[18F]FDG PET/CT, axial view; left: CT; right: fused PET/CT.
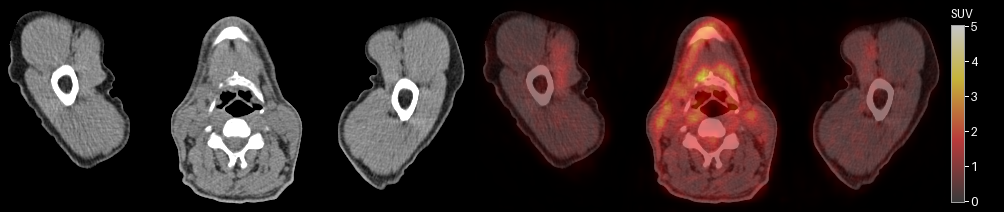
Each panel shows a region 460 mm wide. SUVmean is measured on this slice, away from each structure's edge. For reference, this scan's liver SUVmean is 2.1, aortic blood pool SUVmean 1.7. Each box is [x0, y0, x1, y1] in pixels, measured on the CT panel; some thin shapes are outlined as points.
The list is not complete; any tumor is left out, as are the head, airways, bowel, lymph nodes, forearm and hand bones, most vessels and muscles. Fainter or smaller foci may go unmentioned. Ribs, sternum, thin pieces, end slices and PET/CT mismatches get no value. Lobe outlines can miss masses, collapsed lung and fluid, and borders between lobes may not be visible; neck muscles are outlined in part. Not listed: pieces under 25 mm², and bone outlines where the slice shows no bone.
Level of the middle cervical spine.
The left humerus is at [392, 78, 418, 120], SUVmean 0.6. The right humerus is at [51, 65, 77, 105], SUVmean 0.6. Cervical vertebrae (parts of two levels) at [223, 119, 248, 136] and [206, 126, 210, 132] and [251, 134, 260, 139] and outline 215,137 219,137 231,153 239,153 249,140 254,142 260,140 262,147 251,147 245,151 245,167 241,167 239,158 233,165 229,165 231,160 228,154 222,148 211,147 208,144 209,140.
Focal uptake at the level of the middle of the neck, over 4 cm in front of the spine, near the midline, at [222, 71, 232, 80]: peak SUV 3.8 in this picture.